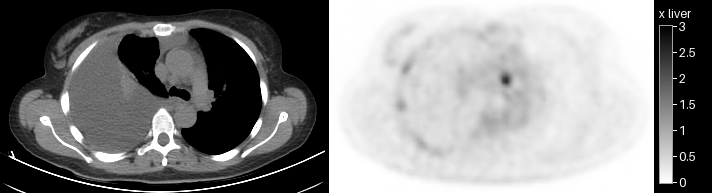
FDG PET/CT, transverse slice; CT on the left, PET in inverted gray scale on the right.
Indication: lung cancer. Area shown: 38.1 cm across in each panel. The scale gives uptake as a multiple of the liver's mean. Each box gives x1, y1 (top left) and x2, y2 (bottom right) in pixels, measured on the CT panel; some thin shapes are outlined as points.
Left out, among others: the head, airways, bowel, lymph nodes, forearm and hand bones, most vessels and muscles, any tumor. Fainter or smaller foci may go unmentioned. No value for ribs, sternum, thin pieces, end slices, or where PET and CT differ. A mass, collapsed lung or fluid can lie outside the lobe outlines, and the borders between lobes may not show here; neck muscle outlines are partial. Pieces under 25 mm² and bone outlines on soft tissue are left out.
Chest.
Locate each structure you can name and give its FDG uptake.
| Structure | Location | Uptake |
|---|---|---|
| lower lobe of the left lung | x1=181 y1=113 x2=247 y2=154 | about 0.3 x liver |
| upper lobe of the left lung | x1=190 y1=30 x2=261 y2=134 | about 0.3 x liver |
| aorta | x1=169 y1=50 x2=193 y2=75 and x1=174 y1=104 x2=196 y2=127 | about 0.8 x liver |
| pulmonary artery | x1=194 y1=73 x2=206 y2=106 | - |
| left paraspinal muscles | x1=168 y1=151 x2=193 y2=166 | about 0.3 x liver |
| right paraspinal muscles | x1=135 y1=150 x2=160 y2=167 | about 0.4 x liver |
| left scapula | x1=242 y1=112 x2=287 y2=156 | - |
| right scapula | outline 44,116 49,119 54,132 62,141 73,146 91,160 87,161 76,150 62,143 55,136 52,129 41,121 40,119 | - |
| sternum | x1=153 y1=24 x2=173 y2=35 | - |
| vertebrae (parts of two levels) | outline 160,110 166,112 172,121 172,141 185,149 172,148 164,154 150,148 138,154 142,146 153,140 152,121 and x1=162 y1=158 x2=166 y2=164 | about 1.0 x liver |
| right ribs | x1=73 y1=43 x2=95 y2=70 and x1=62 y1=93 x2=68 y2=114 and x1=71 y1=127 x2=82 y2=142 and x1=146 y1=132 x2=150 y2=139 and x1=96 y1=152 x2=123 y2=161 | - |
| left ribs | x1=235 y1=38 x2=255 y2=61 and x1=261 y1=82 x2=266 y2=103 and x1=250 y1=119 x2=261 y2=137 and x1=212 y1=150 x2=238 y2=160 | - |
There is a focus of increased uptake in the chest, near the midline, next to the aorta (up to 2.5 x liver), at x1=171 y1=75 x2=181 y2=85.